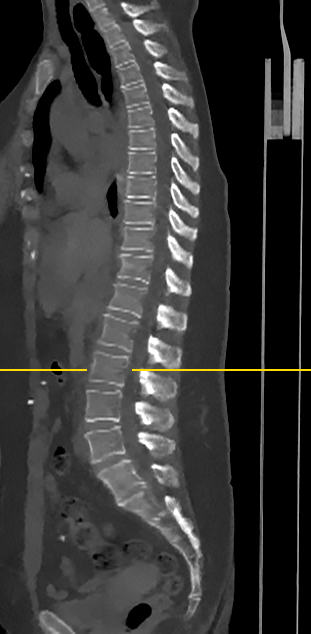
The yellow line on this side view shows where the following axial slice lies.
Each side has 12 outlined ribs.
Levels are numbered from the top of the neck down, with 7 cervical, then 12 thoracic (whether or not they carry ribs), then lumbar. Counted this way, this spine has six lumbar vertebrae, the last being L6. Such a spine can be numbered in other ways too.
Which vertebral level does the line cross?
The line runs through the body of L3.
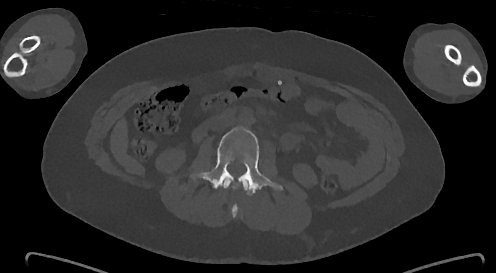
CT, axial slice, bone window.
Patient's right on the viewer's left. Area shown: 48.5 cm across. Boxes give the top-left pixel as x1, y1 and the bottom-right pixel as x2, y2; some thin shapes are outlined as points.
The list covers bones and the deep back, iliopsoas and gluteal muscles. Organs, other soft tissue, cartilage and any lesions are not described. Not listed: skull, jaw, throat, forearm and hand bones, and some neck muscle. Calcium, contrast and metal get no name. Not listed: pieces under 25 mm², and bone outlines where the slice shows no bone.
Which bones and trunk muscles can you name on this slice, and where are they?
Structures:
Part of L2: x1=242 y1=181 x2=248 y2=188
L3: x1=199 y1=127 x2=280 y2=188
Left paraspinal muscles: x1=243 y1=189 x2=307 y2=231
Right paraspinal muscles: x1=164 y1=182 x2=228 y2=224
Left psoas muscle: x1=261 y1=141 x2=276 y2=174
Right psoas muscle: x1=195 y1=139 x2=211 y2=167